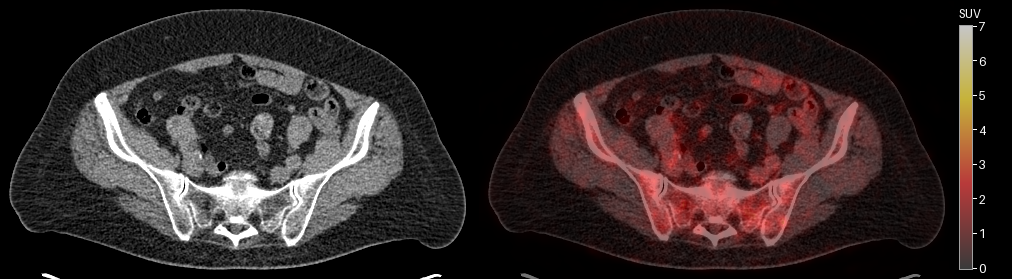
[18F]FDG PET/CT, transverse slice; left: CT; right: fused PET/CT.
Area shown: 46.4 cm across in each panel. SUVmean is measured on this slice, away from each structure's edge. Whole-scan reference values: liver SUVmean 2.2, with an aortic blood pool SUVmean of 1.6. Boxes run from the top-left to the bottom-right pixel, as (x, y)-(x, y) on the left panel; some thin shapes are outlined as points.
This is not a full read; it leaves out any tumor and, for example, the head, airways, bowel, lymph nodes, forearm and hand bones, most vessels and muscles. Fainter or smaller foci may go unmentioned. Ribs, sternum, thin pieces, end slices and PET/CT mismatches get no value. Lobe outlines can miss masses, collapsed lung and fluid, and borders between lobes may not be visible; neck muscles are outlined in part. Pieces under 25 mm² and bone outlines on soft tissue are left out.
Pelvis.
Anatomy and uptake:
- Left iliac artery: (287, 154)-(300, 168)
- Right iliac artery: (183, 146)-(196, 154)
- Left iliac vein: (270, 166)-(291, 182); SUVmean 1.6, below the liver
- Right iliac vein: (183, 155)-(202, 176); SUVmean 2.0, similar to the liver
- Left deep back muscles: (244, 237)-(268, 250)
- Right deep back muscles: (201, 232)-(228, 247); SUVmean 0.7
- Left gluteus maximus: (309, 205)-(357, 234); SUVmean 0.6
- Right gluteus maximus: (115, 195)-(169, 233); SUVmean 0.6
- Left gluteus medius: (315, 124)-(400, 214); SUVmean 0.6
- Right gluteus medius: outline (73, 135) (96, 143) (104, 152) (142, 174) (159, 192) (162, 207) (131, 191) (103, 187) (84, 176) (70, 150); SUVmean 0.7
- Right gluteus minimus: (92, 114)-(108, 147)
- Left iliacus: outline (360, 104) (365, 106) (365, 111) (351, 150) (317, 170) (304, 170) (304, 161) (317, 141) (323, 135) (340, 137); SUVmean 0.9
- Left psoas: (287, 117)-(311, 145); SUVmean 0.6
- Right iliacus: (120, 117)-(177, 168); SUVmean 0.8
- Right psoas: (167, 117)-(194, 151); SUVmean 1.0
- Left ilium: outline (375, 101) (379, 105) (368, 131) (365, 154) (356, 162) (338, 168) (322, 184) (302, 234) (293, 245) (287, 245) (281, 228) (295, 205) (292, 184) (306, 175) (325, 171) (345, 157) (354, 148) (364, 112); SUVmean 1.8
- Right ilium: outline (101, 92) (106, 95) (120, 133) (129, 147) (153, 166) (185, 178) (180, 200) (193, 223) (188, 239) (181, 239) (175, 233) (155, 180) (139, 163) (118, 156) (110, 147) (103, 118) (95, 107) (95, 98); SUVmean 1.9
- Sacrum: (181, 175)-(294, 246); SUVmean 1.9